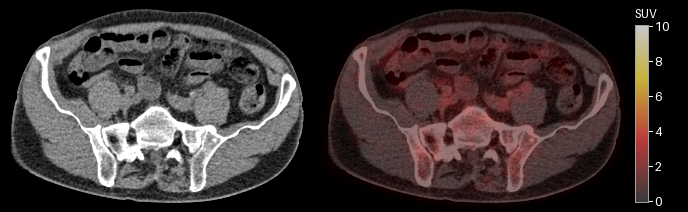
[18F]FDG PET/CT, transverse slice; left: CT; right: fused PET/CT.
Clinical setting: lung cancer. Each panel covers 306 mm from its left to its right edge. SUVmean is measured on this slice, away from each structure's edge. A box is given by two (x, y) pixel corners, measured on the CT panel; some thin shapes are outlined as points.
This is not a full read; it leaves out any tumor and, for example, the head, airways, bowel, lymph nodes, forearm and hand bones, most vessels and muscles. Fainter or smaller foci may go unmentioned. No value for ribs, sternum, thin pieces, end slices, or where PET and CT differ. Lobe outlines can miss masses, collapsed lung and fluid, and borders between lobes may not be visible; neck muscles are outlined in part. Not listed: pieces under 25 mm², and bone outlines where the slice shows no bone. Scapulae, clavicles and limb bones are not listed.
The slice passes through the pelvis.
Outlined structures:
Left iliac artery: (201, 82)-(215, 90)
Right iliac artery: (124, 86)-(134, 95)
Left iliac vein: (167, 94)-(191, 112)
Right iliac vein: (121, 94)-(132, 108)
Left deep back muscles: (161, 163)-(186, 190); SUVmean 0.8
Right deep back muscles: (118, 163)-(151, 187); SUVmean 0.5
Left gluteus maximus: (209, 159)-(255, 182); SUVmean 0.5
Right gluteus maximus: (41, 142)-(92, 176); SUVmean 0.5
Left gluteus medius: outline (293, 99) (297, 100) (297, 116) (274, 147) (241, 156) (222, 169) (210, 167) (213, 157) (226, 143) (241, 134) (259, 131) (279, 116); SUVmean 0.6
Right gluteus medius: outline (26, 83) (32, 83) (55, 112) (77, 128) (89, 143) (94, 161) (81, 161) (36, 130) (22, 99); SUVmean 0.6
Left psoas: (193, 86)-(228, 122); SUVmean 0.8
Left iliacus: (223, 120)-(257, 132)
Right iliopsoas: (50, 79)-(120, 124); SUVmean 0.7
Left hip bone: outline (285, 73) (292, 76) (295, 87) (284, 109) (258, 129) (247, 127) (223, 141) (207, 162) (204, 186) (195, 192) (191, 190) (190, 161) (202, 146) (203, 138) (213, 129) (211, 127) (222, 136) (230, 136) (245, 125) (258, 125) (272, 115) (279, 103); SUVmean 1.4
Right hip bone: outline (47, 45) (47, 83) (52, 95) (82, 124) (90, 128) (100, 127) (101, 141) (115, 161) (115, 176) (110, 186) (99, 181) (98, 161) (90, 138) (75, 118) (56, 109) (42, 89) (42, 67) (36, 52); SUVmean 1.3
Sacrum: (102, 107)-(212, 161) and (167, 150)-(179, 160); SUVmean 1.4